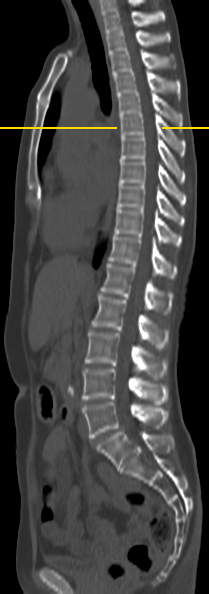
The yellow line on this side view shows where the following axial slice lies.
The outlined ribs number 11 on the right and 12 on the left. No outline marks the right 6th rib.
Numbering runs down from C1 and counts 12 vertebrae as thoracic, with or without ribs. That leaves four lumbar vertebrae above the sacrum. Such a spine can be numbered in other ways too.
The line crosses the T6 vertebral body.
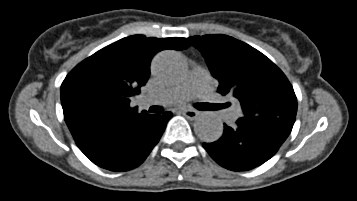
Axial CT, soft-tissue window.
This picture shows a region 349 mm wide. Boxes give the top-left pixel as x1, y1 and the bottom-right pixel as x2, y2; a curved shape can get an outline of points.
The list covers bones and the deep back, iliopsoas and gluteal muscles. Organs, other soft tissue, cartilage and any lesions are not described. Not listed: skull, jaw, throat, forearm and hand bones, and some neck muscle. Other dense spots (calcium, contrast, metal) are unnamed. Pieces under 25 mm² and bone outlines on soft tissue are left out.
| Structure | Location |
|---|---|
| T6 vertebra | x1=164 y1=116 x2=192 y2=143 and x1=161 y1=148 x2=197 y2=166 |
| sternum | x1=160 y1=27 x2=188 y2=36 |
| left scapula | x1=287 y1=117 x2=326 y2=155 |
| right scapula | x1=30 y1=110 x2=67 y2=148 |
| left deep back muscles | x1=184 y1=159 x2=212 y2=178 |
| right deep back muscles | x1=146 y1=159 x2=176 y2=178 |
| right ribs | x1=89 y1=33 x2=125 y2=55 and x1=55 y1=73 x2=65 y2=86 and x1=56 y1=104 x2=62 y2=121 and x1=73 y1=147 x2=119 y2=177 and x1=149 y1=148 x2=157 y2=158 |
| left ribs | x1=250 y1=44 x2=276 y2=63 and x1=294 y1=84 x2=300 y2=100 and x1=292 y1=121 x2=299 y2=140 and x1=241 y1=156 x2=277 y2=177 |